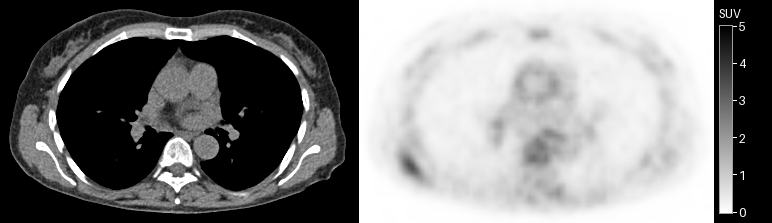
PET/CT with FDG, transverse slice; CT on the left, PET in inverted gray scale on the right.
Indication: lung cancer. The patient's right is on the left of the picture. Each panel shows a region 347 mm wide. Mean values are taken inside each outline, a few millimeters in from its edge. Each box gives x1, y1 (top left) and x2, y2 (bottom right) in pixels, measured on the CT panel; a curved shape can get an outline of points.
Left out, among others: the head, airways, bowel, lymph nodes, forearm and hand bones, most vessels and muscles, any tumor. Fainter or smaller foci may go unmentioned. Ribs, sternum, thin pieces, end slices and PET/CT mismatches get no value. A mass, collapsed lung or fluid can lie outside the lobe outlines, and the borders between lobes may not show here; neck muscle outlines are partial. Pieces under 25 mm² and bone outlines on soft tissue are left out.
Thoracic level.
On this slice:
Left lower lobe: x1=201 y1=132 x2=289 y2=190; SUVmean 0.5
Right lower lobe: x1=64 y1=129 x2=170 y2=188; SUVmean 0.5
Right middle lobe: x1=58 y1=52 x2=147 y2=139; SUVmean 0.3
Left upper lobe: x1=181 y1=37 x2=301 y2=142; SUVmean 0.3
Right upper lobe: x1=101 y1=39 x2=178 y2=88; SUVmean 0.3
Aorta: x1=156 y1=66 x2=187 y2=101 and x1=193 y1=134 x2=218 y2=159; SUVmean 1.3
Pulmonary artery: x1=190 y1=63 x2=217 y2=99 and x1=230 y1=129 x2=238 y2=139; SUVmean 1.2
Left deep back muscles: x1=182 y1=185 x2=215 y2=202; SUVmean 1.6
Right deep back muscles: x1=142 y1=183 x2=172 y2=201; SUVmean 1.1
Left scapula: x1=279 y1=145 x2=319 y2=184
Right scapula: x1=36 y1=142 x2=74 y2=184
Sternum: x1=165 y1=28 x2=192 y2=40
Vertebra: x1=164 y1=139 x2=192 y2=165 and x1=158 y1=174 x2=197 y2=190; SUVmean 2.3
Right ribs: x1=93 y1=32 x2=126 y2=54 and x1=58 y1=71 x2=70 y2=91 and x1=50 y1=111 x2=55 y2=130 and x1=54 y1=134 x2=63 y2=151 and x1=68 y1=159 x2=89 y2=184 and x1=156 y1=162 x2=163 y2=174
Left ribs: x1=233 y1=31 x2=257 y2=45 and x1=282 y1=57 x2=297 y2=74 and x1=302 y1=89 x2=307 y2=110 and x1=298 y1=123 x2=304 y2=142 and x1=275 y1=148 x2=294 y2=178
There is a focus of increased uptake in the chest, right of the midline, next to the right scapula (peak SUV 3.4 in this picture), at x1=46 y1=160 x2=57 y2=172.